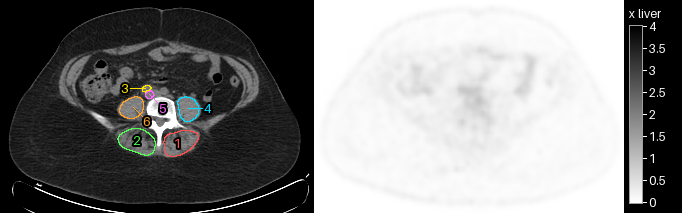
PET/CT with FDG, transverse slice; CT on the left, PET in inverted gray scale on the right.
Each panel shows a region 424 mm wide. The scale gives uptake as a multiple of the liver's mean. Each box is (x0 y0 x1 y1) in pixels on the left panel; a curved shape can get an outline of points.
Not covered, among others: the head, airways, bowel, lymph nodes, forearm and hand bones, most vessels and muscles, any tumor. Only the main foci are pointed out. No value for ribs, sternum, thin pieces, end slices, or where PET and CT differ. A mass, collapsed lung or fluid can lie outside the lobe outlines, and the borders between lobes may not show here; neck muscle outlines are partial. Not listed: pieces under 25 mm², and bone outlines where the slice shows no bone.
Abdominal level.
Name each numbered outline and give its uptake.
1: left paraspinal muscles, about 0.3 x liver
2: right paraspinal muscles, about 0.3 x liver
3: right common iliac artery
4: left psoas muscle, about 0.2 x liver
5: right common iliac vein
6: right psoas muscle, about 0.3 x liver
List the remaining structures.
Left common iliac artery: (160 88 168 94)
Left common iliac vein: (153 90 161 95)
Right iliac bone: (95 115 102 120)
Vertebra: (147 98 182 145); about 0.7 x liver